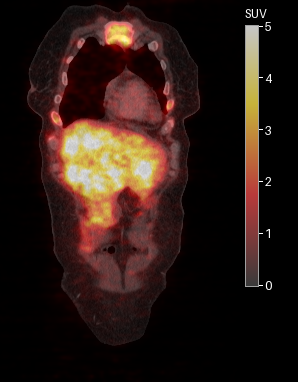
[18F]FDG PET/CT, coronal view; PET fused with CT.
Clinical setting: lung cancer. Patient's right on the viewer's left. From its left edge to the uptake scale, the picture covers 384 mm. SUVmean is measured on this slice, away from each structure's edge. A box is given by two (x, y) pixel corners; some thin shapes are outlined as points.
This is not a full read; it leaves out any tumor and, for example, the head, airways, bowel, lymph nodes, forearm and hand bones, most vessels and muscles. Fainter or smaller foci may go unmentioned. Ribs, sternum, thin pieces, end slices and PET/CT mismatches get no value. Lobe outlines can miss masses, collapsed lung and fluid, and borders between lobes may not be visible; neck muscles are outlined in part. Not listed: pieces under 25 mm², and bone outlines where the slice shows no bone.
The plane lies in the front part of the trunk.
The liver is at (60, 119)-(166, 225) and (84, 246)-(91, 252), SUVmean 3.0. The right middle lobe is at (59, 77)-(109, 124), SUVmean 0.4, well below the liver. Left upper lobe (127, 44)-(166, 112): SUVmean 0.3, well below the liver. Right upper lobe, (68, 38)-(124, 81), SUVmean 0.4, well below the liver. Myocardium at (152, 109)-(161, 119). The right ventricle is at (110, 79)-(153, 120), SUVmean 0.9, well below the liver. Sternum: (105, 21)-(132, 42). The right ribs are at (77, 39)-(83, 47) and (66, 56)-(72, 62) and (62, 73)-(65, 83) and (54, 95)-(60, 102) and (51, 111)-(61, 124). The left ribs are at (151, 41)-(157, 50) and (160, 60)-(165, 68) and (163, 82)-(168, 93) and (167, 99)-(173, 108) and (168, 119)-(173, 126).
There is increased uptake at (68, 166)-(89, 188), (83, 134)-(99, 147), (66, 136)-(77, 153), (108, 168)-(119, 180), (95, 183)-(101, 188) and (101, 156)-(105, 162) (brightest of these: peak above SUV 5, the top of the scale).